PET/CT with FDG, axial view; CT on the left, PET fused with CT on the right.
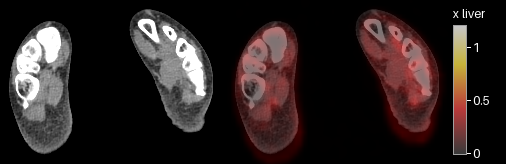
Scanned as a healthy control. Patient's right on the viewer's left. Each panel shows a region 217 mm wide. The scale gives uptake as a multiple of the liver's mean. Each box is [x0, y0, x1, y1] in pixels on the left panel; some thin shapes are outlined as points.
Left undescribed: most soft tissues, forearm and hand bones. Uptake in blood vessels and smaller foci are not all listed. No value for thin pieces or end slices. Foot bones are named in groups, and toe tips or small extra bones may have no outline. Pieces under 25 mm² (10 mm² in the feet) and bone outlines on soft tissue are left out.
The slice passes through the ankles or feet.
On this slice:
Left metatarsals: outline 164,25 195,50 203,74 202,94 196,92 173,42 162,31 and [138, 19, 161, 45]; about 0.2 x liver
Right metatarsals: [22, 27, 60, 58]; about 0.1 x liver
Right tarsal bones: [15, 49, 57, 105]; about 0.1 x liver